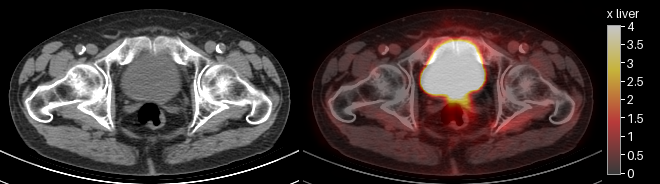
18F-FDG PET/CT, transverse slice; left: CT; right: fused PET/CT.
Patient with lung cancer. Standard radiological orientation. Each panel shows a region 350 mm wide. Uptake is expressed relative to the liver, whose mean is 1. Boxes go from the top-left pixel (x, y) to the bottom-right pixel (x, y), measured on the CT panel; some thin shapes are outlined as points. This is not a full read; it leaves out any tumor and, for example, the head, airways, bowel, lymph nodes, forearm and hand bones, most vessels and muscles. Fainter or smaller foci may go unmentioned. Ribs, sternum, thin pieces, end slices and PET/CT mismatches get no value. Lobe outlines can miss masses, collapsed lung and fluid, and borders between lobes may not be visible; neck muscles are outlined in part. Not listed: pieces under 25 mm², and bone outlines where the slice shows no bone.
The slice passes through the pelvis.
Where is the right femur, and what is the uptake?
At (26, 64) to (102, 122); mean uptake 0.1 times the liver's.
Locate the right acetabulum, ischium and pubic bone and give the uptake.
Outline (140, 37) (148, 39) (149, 47) (136, 51) (127, 63) (113, 62) (110, 65) (109, 112) (113, 127) (107, 129) (77, 107) (93, 97) (105, 84) (104, 75) (96, 62) (111, 53) (125, 39); mean uptake 0.4 times the liver's.
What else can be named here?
Right iliopsoas: (50, 51) to (74, 72); mean uptake 0.3 times the liver's
Left iliopsoas: (226, 51) to (251, 78); mean uptake 0.4 times the liver's
Right gluteus maximus: (38, 125) to (134, 164); mean uptake 0.3 times the liver's
Left gluteus maximus: (165, 127) to (263, 163); mean uptake 0.4 times the liver's
Left femur: (202, 64) to (271, 123); mean uptake 0.2 times the liver's
Left acetabulum, ischium and pubic bone: outline (159, 37) (178, 39) (203, 57) (200, 65) (208, 67) (200, 81) (217, 101) (223, 100) (227, 105) (227, 108) (210, 117) (193, 132) (190, 127) (196, 110) (194, 64) (177, 62) (169, 48) (154, 49) (154, 41); mean uptake 0.5 times the liver's
Right femoral vein: (86, 44) to (97, 54)
Left femoral vein: (204, 41) to (215, 52)
Left femoral artery: (216, 44) to (225, 53)
Right femoral artery: (75, 45) to (84, 53)
Urinary bladder: (121, 50) to (180, 100); peak above 4 times the liver's mean, the top of the scale
Increased uptake in or close to the urinary bladder lies at (117, 39) to (182, 108); peak above 4 times the liver's mean, the top of the scale.